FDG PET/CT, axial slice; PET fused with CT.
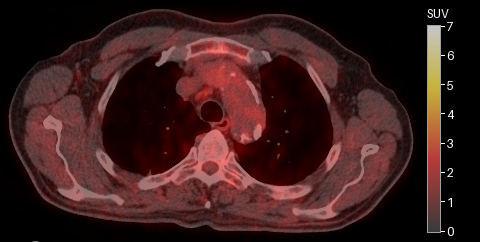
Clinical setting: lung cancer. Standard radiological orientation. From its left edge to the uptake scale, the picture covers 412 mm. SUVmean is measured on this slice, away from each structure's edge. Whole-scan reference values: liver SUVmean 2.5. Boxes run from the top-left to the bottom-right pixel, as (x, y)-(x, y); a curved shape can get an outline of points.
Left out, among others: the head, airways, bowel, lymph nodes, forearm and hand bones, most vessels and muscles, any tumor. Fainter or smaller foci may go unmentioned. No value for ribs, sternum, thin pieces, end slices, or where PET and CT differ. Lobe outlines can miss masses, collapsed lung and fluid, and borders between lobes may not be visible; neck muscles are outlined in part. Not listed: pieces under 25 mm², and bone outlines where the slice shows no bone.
The slice passes through the chest.
[{"structure": "left upper lobe", "location": "(234, 58)-(330, 184)", "uptake": "SUVmean about 0.6, well below the liver"}, {"structure": "right upper lobe", "location": "(103, 61)-(209, 174)", "uptake": "SUVmean about 0.5, well below the liver"}, {"structure": "aorta", "location": "(222, 75)-(264, 137)", "uptake": "SUVmean about 1.8, below the liver"}, {"structure": "left deep back muscles", "location": "(213, 184)-(247, 208)", "uptake": "SUVmean about 1.1"}, {"structure": "right deep back muscles", "location": "(168, 181)-(202, 204)", "uptake": "SUVmean about 1.0"}, {"structure": "left scapula", "location": "outline (366, 144) (374, 144) (378, 148) (364, 158) (361, 177) (341, 193) (332, 207) (333, 215) (317, 217) (293, 210) (316, 209) (330, 203) (360, 174) (361, 150)", "uptake": "SUVmean about 1.0"}, {"structure": "right scapula", "location": "outline (48, 116) (61, 123) (58, 148) (77, 182) (98, 194) (117, 195) (121, 202) (99, 197) (73, 199) (60, 192) (60, 189) (70, 188) (73, 182) (56, 151) (56, 132) (44, 126)", "uptake": "SUVmean about 1.1"}, {"structure": "sternum", "location": "(185, 37)-(253, 61)"}, {"structure": "vertebrae (parts of two levels)", "location": "(208, 130)-(224, 140) and outline (210, 135) (224, 141) (227, 150) (224, 167) (238, 176) (246, 188) (236, 188) (222, 178) (210, 184) (198, 177) (174, 183) (173, 179) (183, 168) (197, 164) (200, 142)", "uptake": "SUVmean about 1.7"}, {"structure": "right ribs", "location": "(156, 48)-(172, 66) and (99, 76)-(116, 114) and outline (192, 149) (195, 151) (193, 162) (169, 181) (152, 188) (140, 186) (142, 179) (169, 170) (181, 162) and (97, 152)-(116, 175)"}, {"structure": "left ribs", "location": "(265, 52)-(270, 60) and (308, 65)-(329, 103) and (325, 144)-(339, 172) and outline (231, 153) (235, 162) (255, 181) (276, 187) (306, 185) (309, 191) (298, 197) (273, 197) (268, 194) (271, 190) (266, 186) (255, 182) (247, 184) (229, 168) (227, 159)"}]